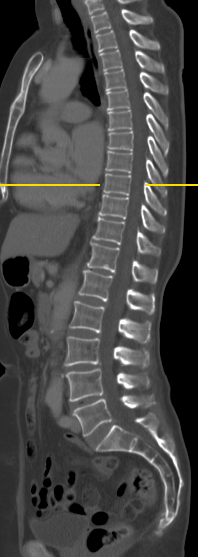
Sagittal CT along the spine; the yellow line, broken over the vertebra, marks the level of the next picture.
The line crosses the T9 vertebral body.
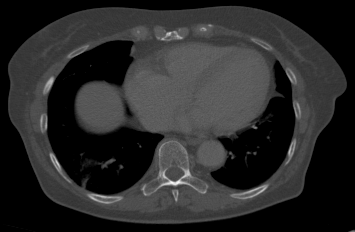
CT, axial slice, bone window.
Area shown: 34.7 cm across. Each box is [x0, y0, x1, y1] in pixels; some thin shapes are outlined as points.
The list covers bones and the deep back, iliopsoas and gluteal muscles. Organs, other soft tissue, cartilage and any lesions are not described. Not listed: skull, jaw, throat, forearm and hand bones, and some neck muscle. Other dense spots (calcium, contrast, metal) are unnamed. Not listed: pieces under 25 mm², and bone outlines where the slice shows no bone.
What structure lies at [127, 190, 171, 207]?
Right deep back muscles.
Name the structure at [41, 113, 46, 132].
Right 7th rib.
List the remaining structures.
Left 7th rib: [293, 100, 300, 118]
Right 6th rib: [44, 76, 54, 93]
Left deep back muscles: [180, 188, 226, 209]
T9 vertebra: [143, 140, 206, 195]
Left 9th rib: [232, 183, 268, 198]
Left 6th rib: [286, 68, 296, 82]
Left 5th rib: [250, 39, 271, 49]
Right 5th rib: [69, 45, 88, 56]
Sternum: [159, 30, 182, 40]
Left 8th rib: [286, 139, 296, 162]
Right 9th rib: [87, 193, 122, 202]
Part of T8: [172, 190, 177, 199]
Right 8th rib: [50, 153, 69, 181]